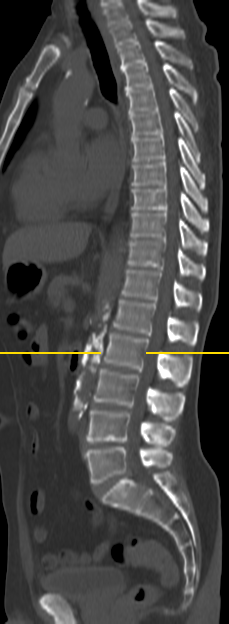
The yellow line on this side view shows where the following axial slice lies.
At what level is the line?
The slice is at L2.
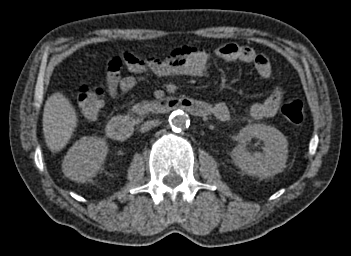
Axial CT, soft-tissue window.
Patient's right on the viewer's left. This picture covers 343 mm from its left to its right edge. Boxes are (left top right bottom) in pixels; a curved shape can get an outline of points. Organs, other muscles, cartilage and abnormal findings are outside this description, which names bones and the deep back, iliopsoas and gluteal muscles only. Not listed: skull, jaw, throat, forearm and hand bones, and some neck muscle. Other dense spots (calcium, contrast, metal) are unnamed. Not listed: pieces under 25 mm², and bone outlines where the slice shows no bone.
Anatomy:
L2 vertebra: (130 135 215 203)
Left 11th rib: (310 135 317 152)
Left 12th rib: (270 189 283 198)
Right 11th rib: (35 146 41 169)
Right 12th rib: (70 192 84 200)
Left deep back muscles: (181 192 254 231)
Right deep back muscles: (93 196 171 232)
Left psoas: (198 150 217 178)
Right psoas: (129 153 143 181)